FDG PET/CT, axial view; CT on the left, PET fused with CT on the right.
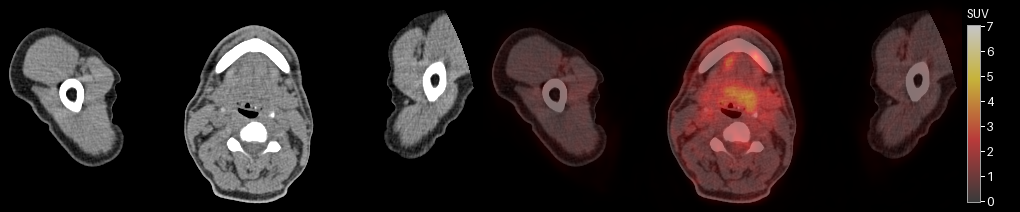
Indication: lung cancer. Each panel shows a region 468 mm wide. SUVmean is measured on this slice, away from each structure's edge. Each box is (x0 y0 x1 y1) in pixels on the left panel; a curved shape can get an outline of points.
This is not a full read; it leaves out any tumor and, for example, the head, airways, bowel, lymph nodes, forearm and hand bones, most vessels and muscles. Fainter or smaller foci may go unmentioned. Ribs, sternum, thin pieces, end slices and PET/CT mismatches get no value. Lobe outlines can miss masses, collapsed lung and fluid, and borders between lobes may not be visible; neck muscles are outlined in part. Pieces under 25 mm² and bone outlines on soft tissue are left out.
Level of the middle cervical spine.
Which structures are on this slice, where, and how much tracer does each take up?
Anatomy and uptake:
Left humerus: (423 60 445 100); mean SUV 0.4
Right humerus: (60 78 83 111); mean SUV 0.4
Cervical vertebrae (parts of two levels): (245 123 265 140) and (228 138 238 145) and (229 144 241 151) and (265 146 279 153)
Focal uptake at the level of the middle of the neck, near the midline, in front of the spine, at (241 86 273 110): SUV up to 4.1 here.